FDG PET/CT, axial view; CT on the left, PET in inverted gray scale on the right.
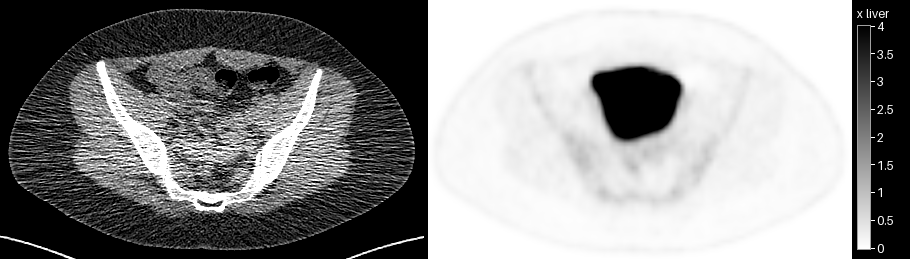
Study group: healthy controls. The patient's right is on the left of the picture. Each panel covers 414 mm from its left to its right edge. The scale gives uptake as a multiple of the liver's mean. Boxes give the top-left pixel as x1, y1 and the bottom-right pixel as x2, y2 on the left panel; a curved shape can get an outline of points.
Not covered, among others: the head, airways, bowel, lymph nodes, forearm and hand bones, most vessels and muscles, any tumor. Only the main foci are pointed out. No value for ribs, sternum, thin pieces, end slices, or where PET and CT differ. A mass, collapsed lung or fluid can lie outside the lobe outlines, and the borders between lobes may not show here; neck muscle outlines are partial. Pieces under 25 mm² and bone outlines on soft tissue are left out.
Pelvis.
Left iliac artery: x1=238 y1=106 x2=251 y2=119. Right iliac artery: x1=161 y1=95 x2=178 y2=108. Left iliac vein: x1=244 y1=109 x2=254 y2=123. Right iliac vein: x1=169 y1=109 x2=174 y2=116. Left gluteus maximus outline 338,149 343,149 348,155 342,173 320,187 268,210 256,211 253,208 256,200 277,191 292,178 311,171: about 0.2 x liver. Right gluteus maximus outline 79,140 88,141 107,163 165,194 168,198 166,210 156,210 119,193 87,173 76,159 75,148: about 0.2 x liver. Left gluteus medius, x1=295 y1=81 x2=352 y2=168, about 0.2 x liver. The right gluteus medius is at outline 73,81 85,84 98,119 137,155 140,160 138,167 130,168 116,162 79,128 70,107 69,89, about 0.2 x liver. Left gluteus minimus x1=306 y1=78 x2=335 y2=134: about 0.2 x liver. Right gluteus minimus, outline 90,74 97,78 103,99 125,136 116,133 96,113 87,83, about 0.2 x liver. The left iliopsoas muscle is at x1=252 y1=69 x2=314 y2=133, about 0.3 x liver. The right iliopsoas muscle is at x1=112 y1=74 x2=168 y2=128, about 0.3 x liver. Left iliac bone, outline 318,69 322,74 311,116 295,138 277,176 261,188 259,163 263,148 276,132 292,122 312,88, about 0.6 x liver. Right iliac bone outline 98,61 105,63 106,73 121,105 139,123 148,126 165,146 168,169 165,177 149,170 132,138 110,110 96,70: about 0.7 x liver. Sacrum outline 258,154 260,190 251,199 230,202 223,206 222,211 216,211 198,210 192,200 170,197 166,187 167,171 184,191 234,194 246,187 255,171: about 0.6 x liver.
There is increased uptake at x1=163 y1=66 x2=254 y2=141 (peak above the display maximum of 4 x liver).